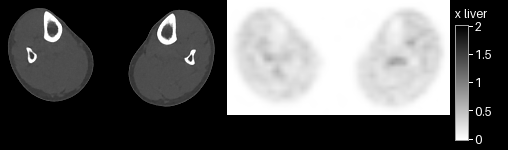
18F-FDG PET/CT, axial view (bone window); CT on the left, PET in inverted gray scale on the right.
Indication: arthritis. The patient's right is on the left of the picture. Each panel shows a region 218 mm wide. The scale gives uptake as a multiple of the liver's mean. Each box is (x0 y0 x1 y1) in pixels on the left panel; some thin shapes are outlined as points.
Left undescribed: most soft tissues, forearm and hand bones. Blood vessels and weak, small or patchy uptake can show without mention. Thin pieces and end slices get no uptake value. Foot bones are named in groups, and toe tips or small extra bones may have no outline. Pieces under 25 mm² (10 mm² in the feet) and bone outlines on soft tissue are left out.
The slice passes through the lower legs.
Outlined structures:
Left fibula: (184 48 195 65)
Right fibula: (26 46 36 64)
Left tibia: (156 12 177 45); mean uptake 0.1 times the liver's
Right tibia: (43 11 62 42); mean uptake 0.1 times the liver's